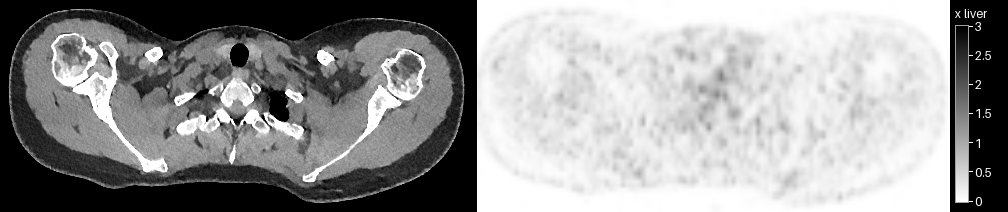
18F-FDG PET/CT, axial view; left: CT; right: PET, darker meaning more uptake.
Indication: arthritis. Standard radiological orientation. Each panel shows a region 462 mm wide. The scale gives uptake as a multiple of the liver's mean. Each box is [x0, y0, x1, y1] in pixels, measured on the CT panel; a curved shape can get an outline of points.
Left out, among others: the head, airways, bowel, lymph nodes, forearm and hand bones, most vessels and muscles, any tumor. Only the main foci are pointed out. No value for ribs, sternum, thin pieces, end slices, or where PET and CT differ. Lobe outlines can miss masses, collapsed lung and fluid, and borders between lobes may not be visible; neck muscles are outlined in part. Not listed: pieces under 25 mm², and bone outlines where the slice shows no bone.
The slice passes through the thoracic inlet.
Left upper lobe at [267, 91, 292, 126]. Left thyroid lobe: [246, 43, 261, 60]. Right thyroid lobe at [216, 41, 235, 59]. Left deep back muscles, [240, 130, 270, 161], mean uptake 0.4 times the liver's. Right deep back muscles [202, 129, 231, 157]: mean uptake 0.4 times the liver's. The left clavicle is at [315, 49, 332, 63]. The right clavicle is at [146, 46, 163, 60]. Left humerus [384, 49, 424, 99]: mean uptake 0.1 times the liver's. Right humerus [52, 34, 97, 85]: mean uptake 0.1 times the liver's. Left scapula, outline 381,84 400,98 400,105 388,108 372,133 348,156 325,168 312,182 307,182 306,177 343,155 361,139 368,125 368,103, mean uptake 0.6 times the liver's. Right scapula outline 94,71 106,80 111,80 114,75 108,95 109,116 117,131 146,160 163,163 165,168 160,173 146,171 137,157 97,116 89,98 72,90 72,86 and [101, 41, 114, 57]: mean uptake 0.5 times the liver's. Vertebrae (parts of two levels) [221, 83, 252, 106] and outline 219,111 225,112 235,127 254,111 266,126 265,131 249,126 243,129 232,163 229,163 229,158 235,138 229,121 223,120 222,126 215,130 203,130: mean uptake 0.9 times the liver's. Right ribs at [211, 86, 221, 92] and [174, 92, 192, 104] and [175, 116, 207, 134]. Left ribs at [252, 84, 259, 92] and [286, 90, 302, 101] and outline 263,113 282,124 293,122 301,125 304,127 304,132 301,137 294,137 287,131 269,124 264,119.